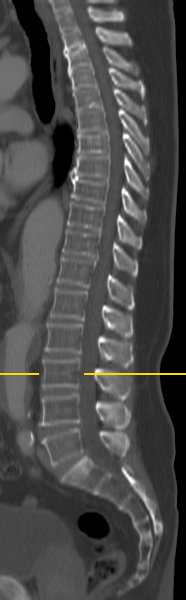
Sagittal CT along the spine; the yellow line, broken over the vertebra, marks the level of the next picture.
Level: L3.
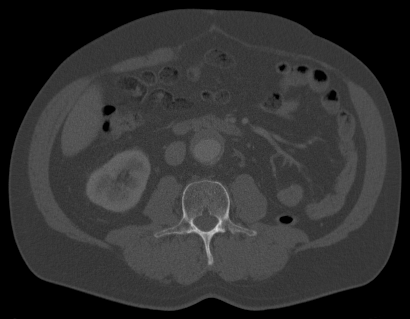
Transverse CT slice, bone window.
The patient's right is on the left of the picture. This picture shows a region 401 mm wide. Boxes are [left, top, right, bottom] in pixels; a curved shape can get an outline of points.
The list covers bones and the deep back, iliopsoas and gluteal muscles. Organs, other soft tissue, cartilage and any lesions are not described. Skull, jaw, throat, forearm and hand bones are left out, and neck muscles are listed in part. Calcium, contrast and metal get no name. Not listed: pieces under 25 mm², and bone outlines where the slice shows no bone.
| Structure | Location |
|---|---|
| L3 | outline 203,180 217,181 224,186 230,201 228,219 254,232 249,235 228,228 215,232 208,244 213,258 211,265 205,243 196,232 154,235 180,222 183,190 188,184 |
| left paraspinal muscles | [215, 235, 284, 277] |
| right paraspinal muscles | [128, 238, 204, 280] |
| left psoas muscle | [232, 176, 265, 220] |
| right psoas muscle | [146, 178, 177, 222] |